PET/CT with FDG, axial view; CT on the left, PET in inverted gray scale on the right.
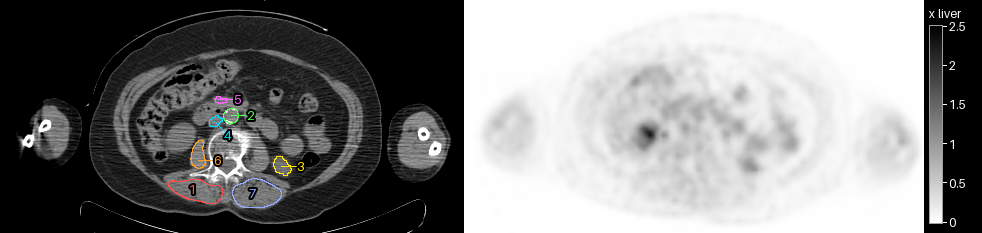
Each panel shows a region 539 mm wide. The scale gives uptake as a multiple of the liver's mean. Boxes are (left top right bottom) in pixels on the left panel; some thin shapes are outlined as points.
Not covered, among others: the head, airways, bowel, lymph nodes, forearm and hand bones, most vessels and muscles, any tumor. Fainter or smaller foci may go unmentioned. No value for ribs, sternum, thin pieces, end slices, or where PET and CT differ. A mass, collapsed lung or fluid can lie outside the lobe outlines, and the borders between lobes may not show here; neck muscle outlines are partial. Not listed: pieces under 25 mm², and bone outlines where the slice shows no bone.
The slice passes through the abdomen.
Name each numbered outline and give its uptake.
1: right deep back muscles, mean uptake 0.3 times the liver's
2: aorta
3: left kidney
4: inferior vena cava
5: pancreas
6: right psoas, mean uptake 0.5 times the liver's
7: left deep back muscles, mean uptake 0.3 times the liver's
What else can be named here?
Right kidney: (166 123 195 150); mean uptake 1.5 times the liver's
Left psoas: (250 140 267 170); mean uptake 0.3 times the liver's
Vertebra: (191 130 248 182); mean uptake 0.6 times the liver's
Increased uptake in or close to the right kidney lies at (182 131 188 136); peak uptake 2.3 times the liver's mean.